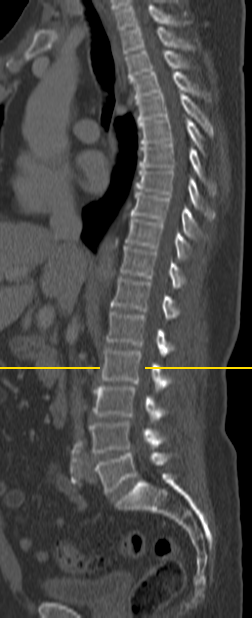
Sagittal CT along the spine; the yellow line, broken over the vertebra, marks the level of the next picture.
The slice is at L2.
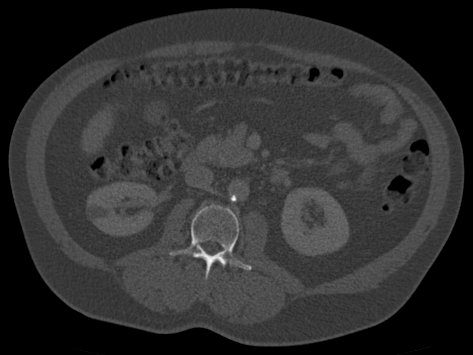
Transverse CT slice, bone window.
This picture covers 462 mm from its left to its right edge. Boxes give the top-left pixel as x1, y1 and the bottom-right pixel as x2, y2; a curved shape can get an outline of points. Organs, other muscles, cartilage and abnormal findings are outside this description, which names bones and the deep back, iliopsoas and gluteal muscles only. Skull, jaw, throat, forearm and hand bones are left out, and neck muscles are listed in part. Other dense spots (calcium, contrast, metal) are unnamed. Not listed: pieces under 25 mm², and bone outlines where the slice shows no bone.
L2: outline 212,204 228,208 236,216 239,230 231,255 250,265 250,269 215,260 206,278 208,265 204,258 184,252 172,255 172,251 191,246 192,219 201,208. Left paraspinal muscles at x1=211 y1=268 x2=282 y2=320. The right paraspinal muscles are at x1=126 y1=258 x2=200 y2=309. The left psoas muscle is at x1=241 y1=213 x2=265 y2=257. Right psoas muscle at x1=163 y1=202 x2=187 y2=243.